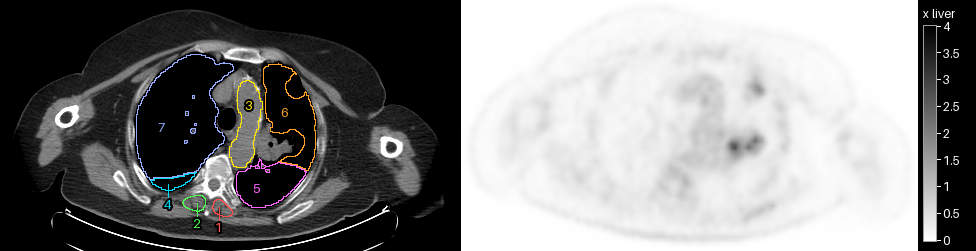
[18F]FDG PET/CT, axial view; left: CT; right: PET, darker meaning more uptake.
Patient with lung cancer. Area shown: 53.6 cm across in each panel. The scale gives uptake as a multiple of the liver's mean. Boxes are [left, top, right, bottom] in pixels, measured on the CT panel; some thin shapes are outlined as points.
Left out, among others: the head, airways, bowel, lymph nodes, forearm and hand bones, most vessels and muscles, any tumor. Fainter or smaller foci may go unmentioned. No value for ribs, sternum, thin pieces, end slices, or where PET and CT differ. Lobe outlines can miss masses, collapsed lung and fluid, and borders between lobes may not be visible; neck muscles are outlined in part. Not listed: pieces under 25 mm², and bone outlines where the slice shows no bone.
Chest.
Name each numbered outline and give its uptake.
1: left paraspinal muscles, about 0.5 x liver
2: right paraspinal muscles, about 0.4 x liver
3: aorta, about 0.8 x liver
4: lower lobe of the right lung
5: lower lobe of the left lung, about 0.3 x liver
6: upper lobe of the left lung, about 0.3 x liver
7: upper lobe of the right lung, about 0.2 x liver
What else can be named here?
Left humerus: [380, 136, 401, 157]; about 0.2 x liver
Right humerus: [55, 105, 78, 127]; about 0.2 x liver
Left scapula: outline 309,200 311,204 307,208 281,221 278,219 280,215 289,212 296,206
Right scapula: outline 117,170 122,172 129,187 135,193 145,196 149,200 147,202 140,200 125,185 121,185 116,181 114,173
Sternum: [226, 47, 261, 63]
Vertebrae (parts of two levels): [207, 155, 231, 175] and outline 207,166 225,178 224,187 233,207 230,208 219,195 189,192 204,181 and [205, 209, 208, 214]
Right ribs: [137, 78, 150, 98] and [128, 123, 133, 146] and [134, 165, 150, 189] and [195, 173, 201, 182]
Left ribs: [317, 140, 323, 153] and [283, 176, 310, 205] and [228, 178, 236, 197]
A focus of increased uptake lies in the left lung field, in or next to the upper lobe of the left lung, at [266, 135, 300, 157]; up to 2.7 x liver. Focal uptake in the left lung field, in or next to the upper lobe of the left lung, at [293, 84, 301, 93]: up to 1.7 x liver.